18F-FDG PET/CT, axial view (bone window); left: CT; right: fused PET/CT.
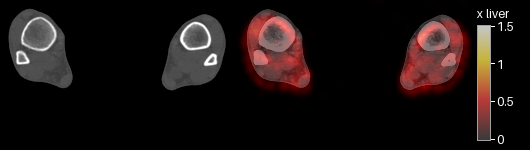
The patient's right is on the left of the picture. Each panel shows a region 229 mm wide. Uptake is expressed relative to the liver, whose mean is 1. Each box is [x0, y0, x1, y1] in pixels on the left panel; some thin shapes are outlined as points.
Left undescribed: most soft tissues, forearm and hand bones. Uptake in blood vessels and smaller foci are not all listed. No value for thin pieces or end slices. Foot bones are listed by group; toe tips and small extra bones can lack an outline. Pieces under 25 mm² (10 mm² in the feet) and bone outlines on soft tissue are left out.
Lower legs.
Left fibula: [203, 53, 217, 66]. Right fibula: [15, 50, 29, 64]. Left tibia, [179, 21, 211, 50], about 0.2 x liver. Right tibia [20, 16, 57, 52]: about 0.2 x liver.